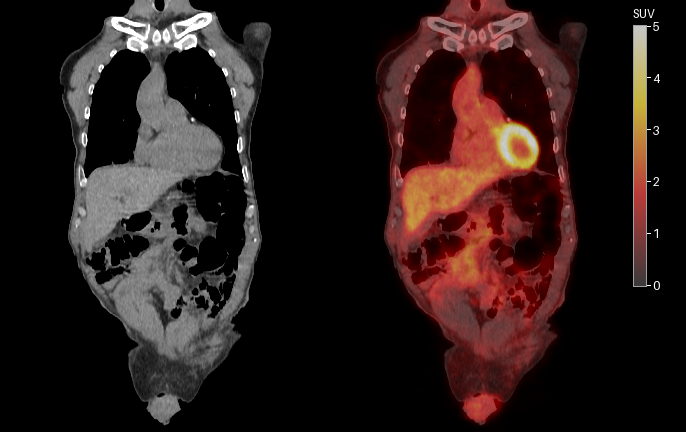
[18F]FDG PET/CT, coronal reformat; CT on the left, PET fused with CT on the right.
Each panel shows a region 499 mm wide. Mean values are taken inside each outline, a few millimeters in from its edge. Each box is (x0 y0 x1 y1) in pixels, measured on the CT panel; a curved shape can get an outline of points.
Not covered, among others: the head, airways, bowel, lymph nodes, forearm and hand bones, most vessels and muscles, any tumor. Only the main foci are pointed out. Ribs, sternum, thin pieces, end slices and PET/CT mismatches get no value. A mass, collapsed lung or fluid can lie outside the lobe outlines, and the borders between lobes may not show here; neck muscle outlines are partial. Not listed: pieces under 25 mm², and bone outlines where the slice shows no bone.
The plane lies in the front part of the trunk.
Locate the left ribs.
At (190 35 195 46) and (208 51 213 57) and (222 68 226 76) and (230 88 234 97) and (234 112 238 122) and (237 139 241 152) and (242 167 247 182).
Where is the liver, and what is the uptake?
At (82 167 182 250); SUVmean 2.4.
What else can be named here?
Gallbladder: (93 237 106 248)
Right clavicle: (112 18 148 39); SUVmean 0.6
Aorta: (136 67 165 129); SUVmean 1.9
Left upper lobe: (166 47 241 173); SUVmean 0.4
Right atrium: (133 123 152 161); SUVmean 1.7
Right ventricle: (148 118 195 169); SUVmean 2.1
Left ventricle: (188 130 217 164); SUVmean 2.9
Left clavicle: (172 14 210 39); SUVmean 0.7
Myocardium: (177 123 222 169); SUVmean 4.0
Right ribs: (127 39 134 48) and (110 51 115 57) and (99 65 102 73) and (88 86 93 94) and (85 107 89 118) and (82 133 86 147) and (79 167 84 182)
Pancreas: (163 193 179 204)
Right middle lobe: (84 126 137 175); SUVmean 0.5
Pulmonary artery: (165 98 184 118); SUVmean 1.8
Sternum: (152 32 160 45) and (163 33 170 43) and (174 42 177 46)
Right upper lobe: (87 49 148 138); SUVmean 0.3